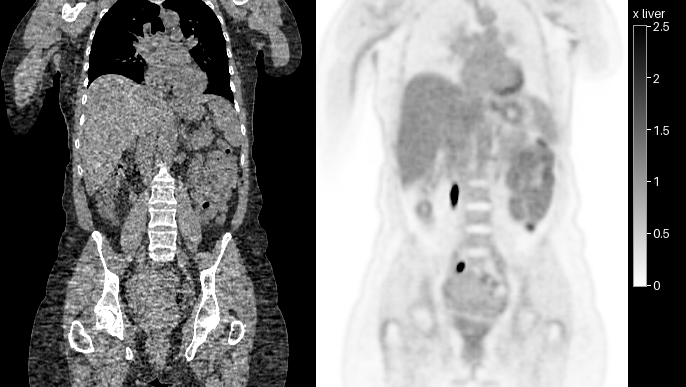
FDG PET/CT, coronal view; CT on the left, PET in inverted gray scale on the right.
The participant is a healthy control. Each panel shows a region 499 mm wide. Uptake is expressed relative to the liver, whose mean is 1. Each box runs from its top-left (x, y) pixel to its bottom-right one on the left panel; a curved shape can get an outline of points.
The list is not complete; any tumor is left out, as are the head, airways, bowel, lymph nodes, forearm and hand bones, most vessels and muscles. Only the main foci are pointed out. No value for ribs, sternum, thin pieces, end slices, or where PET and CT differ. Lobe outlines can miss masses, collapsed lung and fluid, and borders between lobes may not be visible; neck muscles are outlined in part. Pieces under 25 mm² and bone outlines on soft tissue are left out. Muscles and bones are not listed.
The plane lies in the middle of the trunk.
Structures:
Liver: (80, 76) to (167, 195); here 1.0 times the whole liver's mean
Left lower lobe: (205, 76) to (233, 103); mean uptake 0.2 times the liver's
Right lower lobe: (88, 66) to (142, 85); mean uptake 0.4 times the liver's
Right middle lobe: (89, 51) to (144, 74); mean uptake 0.3 times the liver's
Left upper lobe: (163, 0) to (228, 81); mean uptake 0.3 times the liver's
Right upper lobe: (89, 0) to (159, 59); mean uptake 0.2 times the liver's
Pancreas: (187, 129) to (213, 149); mean uptake 0.8 times the liver's
Spleen: (198, 97) to (240, 147); mean uptake 0.8 times the liver's
Stomach: (174, 101) to (203, 121); mean uptake 0.9 times the liver's
Myocardium: outline (190, 64) (203, 70) (207, 78) (206, 87) (196, 96) (177, 96) (172, 90) (173, 84) (180, 91) (193, 91) (200, 85) (200, 76) (192, 69) (186, 68)
Left atrium: (150, 47) to (185, 83); mean uptake 0.8 times the liver's
Right atrium: (146, 72) to (162, 87); mean uptake 0.8 times the liver's
Left ventricle: (175, 67) to (199, 90); mean uptake 0.8 times the liver's
Aorta: (159, 119) to (177, 162) and (165, 15) to (179, 27); mean uptake 0.9 times the liver's
Left iliac vein: (176, 248) to (189, 266)
Right iliac vein: (135, 245) to (144, 261)
Inferior vena cava: (136, 128) to (155, 182) and (147, 85) to (162, 100); mean uptake 0.9 times the liver's
Pulmonary artery: (143, 31) to (182, 46); mean uptake 0.8 times the liver's
Focal uptake over the right psoas, at (134, 185) to (141, 206): peak above 2.5 times the liver's mean, the top of the scale.
There is also increased uptake at (140, 262) to (147, 272) (peak above 2.5 times the liver's mean, the top of the scale), outside the named organs.